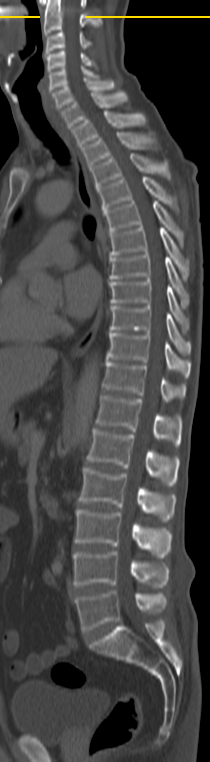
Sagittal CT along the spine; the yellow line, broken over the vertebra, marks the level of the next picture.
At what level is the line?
The line runs through the body of C2.
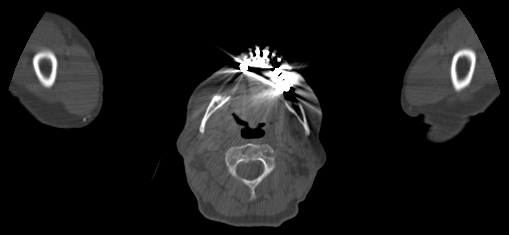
CT, axial slice, bone window.
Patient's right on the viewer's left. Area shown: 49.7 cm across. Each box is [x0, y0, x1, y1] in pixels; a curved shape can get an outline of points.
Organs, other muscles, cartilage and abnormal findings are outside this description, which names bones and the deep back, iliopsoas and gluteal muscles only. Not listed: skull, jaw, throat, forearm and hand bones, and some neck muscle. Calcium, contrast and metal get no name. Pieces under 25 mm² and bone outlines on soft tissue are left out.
C2 at [226, 144, 275, 198]. Left humerus at [450, 46, 475, 92]. The right humerus is at [33, 47, 57, 88].